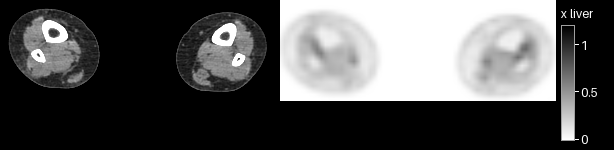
[18F]FDG PET/CT, axial view; left: CT; right: PET, darker meaning more uptake.
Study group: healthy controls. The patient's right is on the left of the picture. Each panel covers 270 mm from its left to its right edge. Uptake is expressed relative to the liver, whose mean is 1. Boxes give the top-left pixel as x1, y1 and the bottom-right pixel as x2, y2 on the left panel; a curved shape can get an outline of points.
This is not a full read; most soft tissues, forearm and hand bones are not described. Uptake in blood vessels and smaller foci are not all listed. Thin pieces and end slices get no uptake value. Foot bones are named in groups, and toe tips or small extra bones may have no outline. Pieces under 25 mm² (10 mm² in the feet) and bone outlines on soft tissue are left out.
The slice passes through the lower legs.
Outlined structures:
- Left fibula: x1=232 y1=53 x2=244 y2=66
- Right fibula: x1=31 y1=49 x2=45 y2=62
- Left tibia: x1=212 y1=23 x2=236 y2=46; mean uptake 0.2 times the liver's
- Right tibia: x1=42 y1=20 x2=67 y2=43; mean uptake 0.1 times the liver's